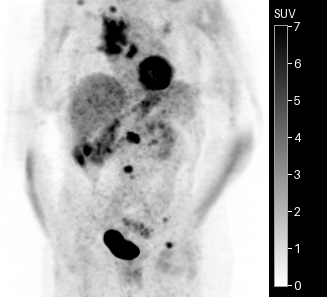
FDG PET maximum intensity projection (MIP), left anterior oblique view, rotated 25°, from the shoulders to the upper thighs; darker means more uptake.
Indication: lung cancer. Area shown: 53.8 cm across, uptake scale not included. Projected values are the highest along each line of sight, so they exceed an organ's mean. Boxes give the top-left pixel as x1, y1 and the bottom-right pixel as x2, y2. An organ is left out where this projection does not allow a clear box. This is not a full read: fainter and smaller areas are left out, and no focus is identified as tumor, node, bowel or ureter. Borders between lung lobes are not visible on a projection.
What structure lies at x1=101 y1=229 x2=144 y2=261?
Urinary bladder, peak above SUV 7, the top of the scale.
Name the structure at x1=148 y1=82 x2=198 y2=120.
Spleen, projected value about SUV 2.7.
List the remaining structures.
Heart: x1=108 y1=47 x2=177 y2=93; peak above SUV 7, the top of the scale
Left kidney: x1=146 y1=115 x2=179 y2=164; peak SUV 5.5 in this picture
Liver: x1=67 y1=73 x2=148 y2=155; projected value about SUV 3.6
Right kidney: x1=87 y1=112 x2=124 y2=165; peak SUV 6.9 in this picture
Focal uptake over the spine, at x1=125 y1=130 x2=141 y2=144: peak above SUV 7, the top of the scale. Increased uptake in the chest, right of the midline covers x1=96 y1=13 x2=139 y2=61 (peak above SUV 7, the top of the scale). Focal uptake over the spine, at x1=122 y1=164 x2=134 y2=174: peak above SUV 7, the top of the scale. A focus of increased uptake lies over the left femur, at x1=165 y1=242 x2=173 y2=249; peak above SUV 7, the top of the scale. A focus of increased uptake lies over the spine, at x1=139 y1=100 x2=144 y2=103; peak SUV 6.9 in this picture. A focus of increased uptake lies in the lower neck or upper chest, right of the midline, at x1=108 y1=5 x2=117 y2=13; peak SUV 6.3 in this picture.
Further increased uptake at x1=72 y1=140 x2=114 y2=167, x1=146 y1=121 x2=155 y2=134, x1=131 y1=223 x2=140 y2=230, x1=139 y1=229 x2=148 y2=236, x1=123 y1=220 x2=131 y2=225 and x1=139 y1=223 x2=144 y2=229 (highest among them: peak above SUV 7, the top of the scale) lies outside the named organs, though on this projection it may overlap them.